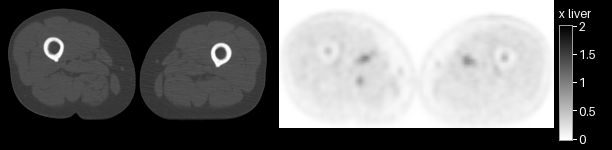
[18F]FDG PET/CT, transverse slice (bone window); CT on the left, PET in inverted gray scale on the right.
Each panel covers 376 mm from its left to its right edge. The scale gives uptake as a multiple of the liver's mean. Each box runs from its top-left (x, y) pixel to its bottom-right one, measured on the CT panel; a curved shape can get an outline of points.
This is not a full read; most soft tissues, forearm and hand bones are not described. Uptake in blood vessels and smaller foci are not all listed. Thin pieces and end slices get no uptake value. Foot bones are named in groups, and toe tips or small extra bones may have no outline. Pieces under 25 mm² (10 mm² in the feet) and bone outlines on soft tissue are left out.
The slice passes through the thighs.
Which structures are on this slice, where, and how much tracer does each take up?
Outlined structures:
- Left femur: (210, 42) to (231, 67); mean uptake 0.2 times the liver's
- Right femur: (43, 36) to (64, 62); mean uptake 0.2 times the liver's